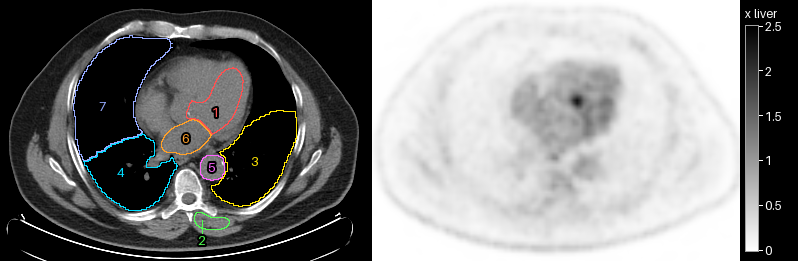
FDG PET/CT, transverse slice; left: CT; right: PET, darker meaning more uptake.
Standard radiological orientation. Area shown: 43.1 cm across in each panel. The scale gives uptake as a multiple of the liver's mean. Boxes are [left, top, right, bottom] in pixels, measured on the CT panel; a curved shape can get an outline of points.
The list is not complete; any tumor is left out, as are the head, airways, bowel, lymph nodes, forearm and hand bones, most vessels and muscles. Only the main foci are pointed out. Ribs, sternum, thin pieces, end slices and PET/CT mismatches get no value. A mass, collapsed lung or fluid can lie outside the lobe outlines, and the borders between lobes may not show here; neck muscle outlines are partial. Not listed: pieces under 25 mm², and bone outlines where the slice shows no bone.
Chest.
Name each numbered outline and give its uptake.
1: left ventricle, about 1.1 x liver
2: left paraspinal muscles, about 0.3 x liver
3: lower lobe of the left lung, about 0.3 x liver
4: lower lobe of the right lung, about 0.3 x liver
5: aorta, about 0.8 x liver
6: left atrium, about 0.8 x liver
7: middle lobe of the right lung, about 0.2 x liver
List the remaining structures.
Upper lobe of the left lung: outline 218,39 241,39 267,52 277,62 292,92 295,110 270,110 244,125 255,102 251,66 240,52 231,47 201,46 195,43; about 0.2 x liver
Heart muscle: outline 231,60 241,61 246,66 251,76 251,87 243,116 236,129 225,138 216,138 213,134 227,125 237,110 244,82 241,72 233,66 225,68 215,79 204,100 196,101 191,97 215,68; about 1.1 x liver
Right atrium: [134, 82, 169, 132]; about 0.8 x liver
Right ventricle: [162, 57, 220, 96]; about 0.7 x liver
Right paraspinal muscles: [152, 212, 186, 231]; about 0.3 x liver
Left scapula: [301, 151, 320, 174]
Right scapula: [50, 159, 74, 185]
Sternum: [168, 26, 191, 37]
Vertebrae (parts of two levels): outline 182,170 190,170 195,174 201,187 200,199 215,210 214,215 200,208 179,208 167,217 162,216 163,211 176,199 176,177 and [187, 212, 191, 220]; about 0.8 x liver
Right ribs: [68, 78, 76, 110] and outline 68,139 72,140 76,149 84,170 83,176 86,183 73,160 and [125, 210, 161, 219]
Left ribs: [260, 42, 279, 60] and [292, 85, 301, 106] and [294, 127, 304, 154] and outline 280,184 282,184 282,187 279,192 259,211 248,214 236,212 257,204